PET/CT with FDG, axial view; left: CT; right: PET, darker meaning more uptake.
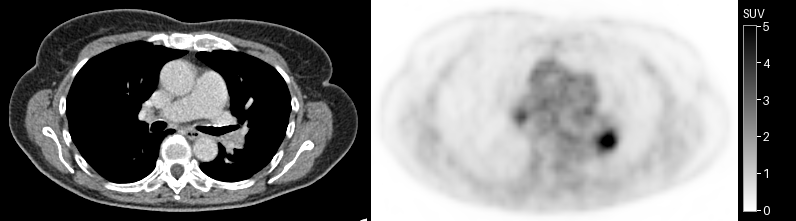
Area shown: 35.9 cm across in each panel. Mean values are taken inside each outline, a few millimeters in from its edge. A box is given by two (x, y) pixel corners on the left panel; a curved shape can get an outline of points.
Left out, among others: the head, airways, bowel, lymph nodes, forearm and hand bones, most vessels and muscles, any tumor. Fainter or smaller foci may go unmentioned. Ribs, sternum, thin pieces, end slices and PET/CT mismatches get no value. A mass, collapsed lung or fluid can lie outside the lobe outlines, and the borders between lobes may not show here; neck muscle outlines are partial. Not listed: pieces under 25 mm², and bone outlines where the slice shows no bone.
Chest.
Structures:
- Left lower lobe: (200, 149)-(272, 181); SUVmean about 1.0
- Right lower lobe: (82, 127)-(164, 183); SUVmean about 0.7
- Left upper lobe: (197, 50)-(290, 155); SUVmean about 0.6
- Right upper lobe: (66, 42)-(184, 154); SUVmean about 0.5
- Aorta: (160, 59)-(193, 95) and (193, 136)-(218, 161); SUVmean about 2.2
- Pulmonary artery: (159, 72)-(225, 123); SUVmean about 2.2
- Left deep back muscles: (182, 187)-(210, 200)
- Right deep back muscles: (145, 186)-(172, 200); SUVmean about 1.2
- Left scapula: (270, 141)-(313, 181)
- Right scapula: (43, 127)-(72, 171)
- Sternum: (167, 34)-(200, 49)
- Vertebrae (parts of two levels): (163, 135)-(187, 149) and outline (170, 161) (172, 161) (172, 163) (171, 163) (169, 166) (169, 172) (170, 175) (172, 176) (176, 181) (178, 181) (179, 179) (182, 177) (183, 173) (185, 172) (185, 166) (183, 165) (182, 162) (180, 161) (187, 161) (187, 163) (189, 164) (189, 171) (192, 173) (196, 178) (198, 178) (200, 181) (204, 182) (205, 185) (209, 187) (209, 189) (206, 189) (205, 191) (203, 191) (202, 189) (196, 188) (196, 187) (194, 186) (189, 180) (186, 180) (185, 181) (163, 180) (161, 183) (156, 187) (156, 188) (150, 189) (149, 191) (146, 191) (146, 187) (149, 186) (151, 182) (155, 181) (156, 179) (162, 174) (163, 169) (165, 168) (166, 164) and (168, 181)-(185, 192)
- Right ribs: (73, 59)-(87, 75) and (60, 98)-(65, 114) and (63, 132)-(70, 146) and (76, 156)-(90, 174) and outline (158, 161) (162, 165) (161, 171) (144, 188) (138, 191) (108, 188) (108, 184) (130, 184) (144, 179) (155, 169)
- Left ribs: (222, 39)-(236, 51) and (277, 67)-(289, 81) and (291, 98)-(298, 111) and (287, 122)-(293, 137) and (268, 152)-(281, 172) and outline (193, 161) (207, 177) (214, 181) (252, 181) (252, 183) (235, 189) (210, 186) (192, 171)
There is a focus of increased uptake in the chest, left of the midline, next to the left upper lobe (peak over SUV 5, where the scale ends), at (228, 133)-(243, 148).